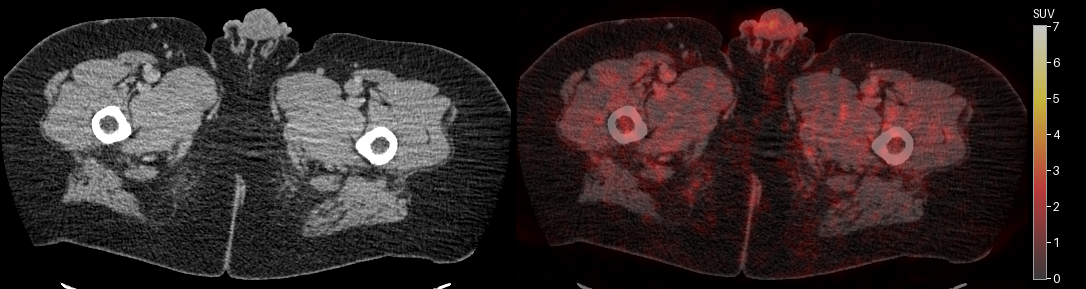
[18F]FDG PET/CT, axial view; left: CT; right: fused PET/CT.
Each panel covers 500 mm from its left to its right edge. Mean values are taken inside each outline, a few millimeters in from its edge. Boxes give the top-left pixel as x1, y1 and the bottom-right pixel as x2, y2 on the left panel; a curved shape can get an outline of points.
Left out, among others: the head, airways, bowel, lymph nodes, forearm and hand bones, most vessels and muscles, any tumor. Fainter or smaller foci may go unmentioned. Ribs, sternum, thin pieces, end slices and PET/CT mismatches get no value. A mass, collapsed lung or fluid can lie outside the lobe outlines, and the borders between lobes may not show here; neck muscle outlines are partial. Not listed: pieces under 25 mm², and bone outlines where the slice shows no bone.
Level of the upper thighs, below the pelvic bones.
| Structure | Location | Uptake |
|---|---|---|
| left gluteus maximus | x1=314 y1=180 x2=402 y2=231 | mean SUV 0.5 |
| right gluteus maximus | x1=78 y1=161 x2=131 y2=210 | mean SUV 0.7 |
| left femur | x1=357 y1=126 x2=397 y2=164 | mean SUV 1.3 |
| right femur | x1=92 y1=106 x2=130 y2=142 | mean SUV 1.4 |